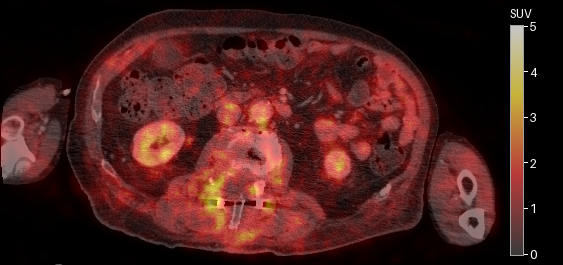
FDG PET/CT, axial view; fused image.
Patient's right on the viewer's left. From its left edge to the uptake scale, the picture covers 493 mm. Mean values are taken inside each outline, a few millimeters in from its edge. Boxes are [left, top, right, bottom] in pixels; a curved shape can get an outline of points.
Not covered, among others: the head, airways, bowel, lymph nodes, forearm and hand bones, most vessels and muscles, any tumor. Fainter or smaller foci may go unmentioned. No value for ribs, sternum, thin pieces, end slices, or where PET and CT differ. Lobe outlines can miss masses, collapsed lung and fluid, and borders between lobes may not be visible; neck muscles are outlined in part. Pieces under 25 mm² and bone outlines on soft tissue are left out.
Abdominal level.
| Structure | Location | Uptake |
|---|---|---|
| gallbladder | [154, 43, 179, 66] | - |
| left kidney | [324, 150, 350, 177] | SUVmean about 2.4 |
| right kidney | [132, 120, 183, 165] | SUVmean about 2.4 |
| aorta | [251, 100, 271, 122] | SUVmean about 2.2 |
| inferior vena cava | [217, 104, 240, 123] | SUVmean about 2.0 |
| left deep back muscles | [241, 200, 311, 239] | SUVmean about 1.5 |
| right deep back muscles | [158, 192, 228, 237] | SUVmean about 1.6 |
| left psoas | [280, 143, 291, 180] | - |
| right psoas | [197, 137, 217, 172] | SUVmean about 1.2 |
| right humerus | [15, 161, 31, 171] | - |
| vertebrae (parts of two levels) | [232, 131, 280, 174] and [254, 181, 264, 196] and [230, 217, 238, 227] | - |
| right ribs | [94, 110, 100, 120] and [101, 160, 114, 174] | - |
| left rib | [378, 184, 390, 198] | - |